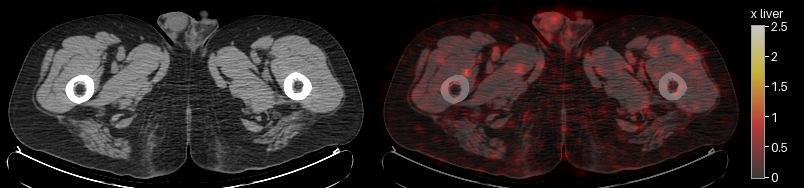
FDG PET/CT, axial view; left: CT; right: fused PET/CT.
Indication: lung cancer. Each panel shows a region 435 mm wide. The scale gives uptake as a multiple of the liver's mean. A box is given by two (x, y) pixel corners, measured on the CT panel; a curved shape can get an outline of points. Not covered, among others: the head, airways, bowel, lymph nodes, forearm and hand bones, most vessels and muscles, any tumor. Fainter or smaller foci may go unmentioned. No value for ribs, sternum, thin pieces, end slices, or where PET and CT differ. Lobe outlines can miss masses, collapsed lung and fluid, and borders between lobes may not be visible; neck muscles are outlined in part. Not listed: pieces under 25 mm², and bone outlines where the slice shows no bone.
Level of the upper thighs, below the pelvic bones.
The left gluteus maximus is at (267, 113)-(304, 146), mean uptake 0.2 times the liver's. Right gluteus maximus (70, 120)-(127, 157): mean uptake 0.1 times the liver's. Left femur, (284, 72)-(311, 100), mean uptake 0.3 times the liver's. Right femur, (65, 75)-(94, 103), mean uptake 0.2 times the liver's.